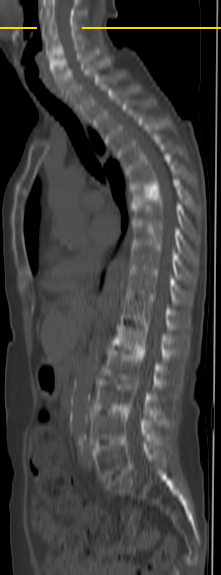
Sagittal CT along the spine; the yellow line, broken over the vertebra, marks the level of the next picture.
The line runs through the body of C3.
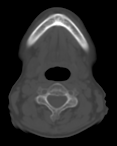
CT, axial slice, bone window.
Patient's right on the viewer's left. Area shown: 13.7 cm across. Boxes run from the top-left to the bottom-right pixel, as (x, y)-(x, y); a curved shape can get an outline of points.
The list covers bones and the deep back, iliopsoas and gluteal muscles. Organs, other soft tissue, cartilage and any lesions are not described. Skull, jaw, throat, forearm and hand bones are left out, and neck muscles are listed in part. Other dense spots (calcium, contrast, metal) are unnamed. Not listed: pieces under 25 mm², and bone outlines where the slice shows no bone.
Structures:
C3 vertebra: (36, 83)-(77, 120)